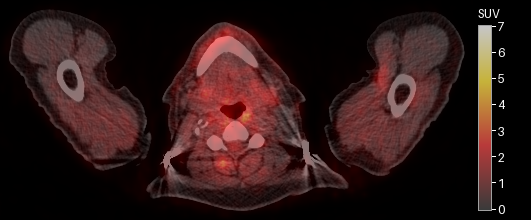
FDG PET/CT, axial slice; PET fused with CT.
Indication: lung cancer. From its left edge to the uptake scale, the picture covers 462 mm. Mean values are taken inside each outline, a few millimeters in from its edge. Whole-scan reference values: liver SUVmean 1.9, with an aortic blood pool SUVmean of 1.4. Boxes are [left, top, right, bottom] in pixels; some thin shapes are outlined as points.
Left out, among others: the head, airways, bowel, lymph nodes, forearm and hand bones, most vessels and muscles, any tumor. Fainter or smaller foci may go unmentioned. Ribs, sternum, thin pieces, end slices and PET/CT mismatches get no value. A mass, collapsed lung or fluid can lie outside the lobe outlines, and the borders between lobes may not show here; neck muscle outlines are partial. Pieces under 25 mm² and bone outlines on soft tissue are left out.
Level of the middle cervical spine.
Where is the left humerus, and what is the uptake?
At [388, 73, 415, 117]; SUVmean about 0.6.
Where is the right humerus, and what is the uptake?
At [57, 58, 83, 102]; SUVmean about 0.4.
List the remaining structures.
Cervical vertebrae (parts of two levels): [224, 121, 246, 139] and [250, 133, 262, 140] and [207, 135, 220, 143] and [249, 138, 263, 148] and [209, 141, 225, 149]
There is a focus of increased uptake at the level of the middle of the neck, near the midline, next to the spine (peak SUV 3.6 in this picture), at [240, 109, 251, 123]. A focus of increased uptake lies at the level of the middle of the neck, right of the midline, behind the spine, at [218, 158, 227, 167]; peak SUV 3.2 in this picture. Focal uptake at the level of the middle of the neck, near the midline, next to the spine, at [222, 114, 229, 128]: peak SUV 2.9 in this picture. There is a focus of increased uptake at the level of the middle of the neck, near the midline, in front of the spine (peak SUV 2.8 in this picture), at [224, 97, 229, 104]. At the edge of a vertebra, degenerative change or muscle can take up FDG; infection, inflammation or a tumor can look the same.